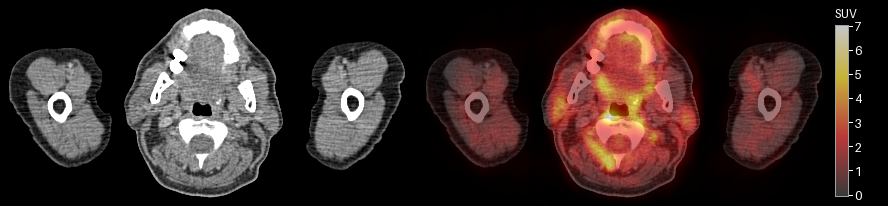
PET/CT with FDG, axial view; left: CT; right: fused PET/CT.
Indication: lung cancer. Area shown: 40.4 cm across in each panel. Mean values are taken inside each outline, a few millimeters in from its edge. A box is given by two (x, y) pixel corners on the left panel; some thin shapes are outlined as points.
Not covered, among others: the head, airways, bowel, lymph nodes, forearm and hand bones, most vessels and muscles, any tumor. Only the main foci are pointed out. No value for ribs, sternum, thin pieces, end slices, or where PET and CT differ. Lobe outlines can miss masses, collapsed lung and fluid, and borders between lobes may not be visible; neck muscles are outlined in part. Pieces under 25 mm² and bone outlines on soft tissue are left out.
Level of the upper cervical spine.
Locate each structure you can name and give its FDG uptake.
Structures:
Left humerus: (341, 88)-(363, 120); SUVmean 0.8
Right humerus: (48, 92)-(71, 122); SUVmean 0.7
Cervical vertebra: (179, 120)-(226, 146) and (196, 154)-(206, 166)
Increased uptake at the level of the upper neck, near the midline, next to the spine covers (178, 31)-(241, 143) (peak above SUV 7, the top of the scale). A focus of increased uptake lies at the level of the upper neck, right of the midline, next to the spine, at (168, 127)-(199, 171); peak SUV 5.5 in this picture. There is a focus of increased uptake at the level of the upper neck, over 4 cm in front of the spine (peak SUV 4.3 in this picture), at (177, 13)-(209, 53). A focus of increased uptake lies at the level of the upper neck, far right of the midline, at (136, 93)-(150, 121); peak SUV 4.0 in this picture. There is a focus of increased uptake at the level of the upper neck, far left of the midline (peak SUV 3.4 in this picture), at (265, 113)-(274, 124). There is a focus of increased uptake at the level of the upper neck, over 4 cm in front of the spine, left of the midline (peak SUV 3.3 in this picture), at (230, 21)-(243, 44).